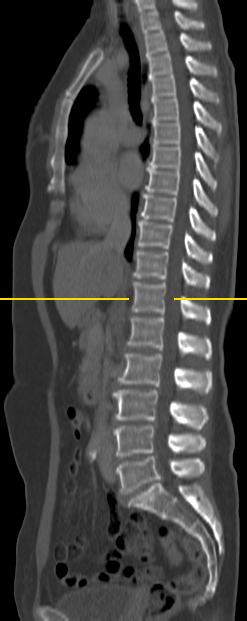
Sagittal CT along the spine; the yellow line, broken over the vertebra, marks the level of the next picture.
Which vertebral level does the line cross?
The line runs through the body of T12.
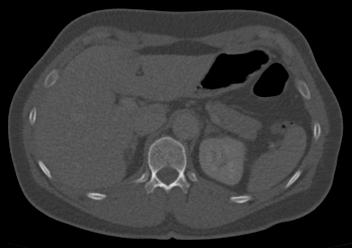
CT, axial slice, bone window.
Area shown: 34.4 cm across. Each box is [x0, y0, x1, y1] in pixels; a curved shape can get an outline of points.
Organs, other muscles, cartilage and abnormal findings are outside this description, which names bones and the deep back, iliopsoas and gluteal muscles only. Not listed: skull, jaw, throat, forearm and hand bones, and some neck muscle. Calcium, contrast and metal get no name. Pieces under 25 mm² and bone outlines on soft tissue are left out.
On this slice:
- T12 vertebra: [145, 136, 189, 192]
- Left deep back muscles: [171, 187, 236, 224]
- Right deep back muscles: [96, 188, 164, 223]
- Right ribs: [45, 70, 56, 86] and [29, 107, 35, 123] and [39, 161, 50, 176] and [138, 172, 147, 181] and [86, 193, 104, 198]
- Left ribs: [297, 81, 309, 98] and [314, 122, 319, 138] and [287, 170, 299, 186] and [189, 173, 196, 180] and [231, 196, 250, 201]